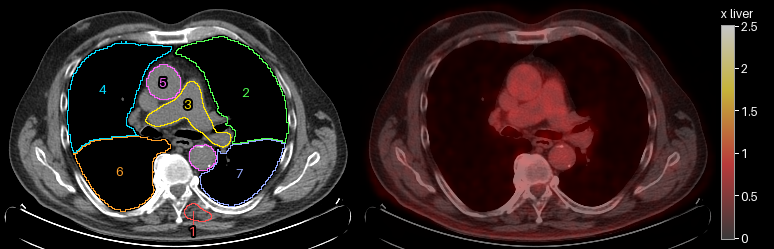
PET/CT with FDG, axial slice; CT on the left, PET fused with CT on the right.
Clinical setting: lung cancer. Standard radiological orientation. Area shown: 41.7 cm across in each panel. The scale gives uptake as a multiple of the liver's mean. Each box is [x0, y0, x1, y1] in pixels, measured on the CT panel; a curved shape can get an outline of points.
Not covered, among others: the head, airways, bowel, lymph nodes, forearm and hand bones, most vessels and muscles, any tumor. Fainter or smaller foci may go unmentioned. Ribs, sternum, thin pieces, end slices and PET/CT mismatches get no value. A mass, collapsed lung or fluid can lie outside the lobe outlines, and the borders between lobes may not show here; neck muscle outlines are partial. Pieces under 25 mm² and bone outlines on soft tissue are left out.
Thoracic level.
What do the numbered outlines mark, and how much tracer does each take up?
1: left paraspinal muscles, about 0.2 x liver
2: upper lobe of the left lung, about 0.2 x liver
3: pulmonary artery, about 0.7 x liver
4: upper lobe of the right lung, about 0.1 x liver
5: aorta, about 0.7 x liver
6: lower lobe of the right lung, about 0.2 x liver
7: lower lobe of the left lung, about 0.2 x liver
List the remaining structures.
Right paraspinal muscles: [147, 205, 174, 222]; about 0.3 x liver
Left scapula: outline 313,153 318,154 318,160 309,165 297,181 275,193 278,187 288,185 301,175 309,156
Right scapula: outline 36,148 43,152 46,162 57,172 61,181 71,186 74,191 62,185 57,180 54,172 38,159
Sternum: [152, 29, 188, 43]
Vertebrae (parts of two levels): [162, 155, 192, 183] and outline 161,162 164,178 167,182 171,183 168,190 173,198 164,198 159,205 148,212 162,199 165,191 164,180 157,172 and [181, 187, 190, 198] and [172, 200, 186, 215]
Right ribs: [65, 61, 78, 77] and [61, 94, 66, 111] and [61, 127, 69, 148] and outline 76,176 81,177 109,212 122,215 144,205 153,196 155,183 162,187 162,192 147,211 117,217 102,212 85,194
Left ribs: [277, 75, 290, 96] and [288, 113, 295, 128] and [280, 145, 291, 168] and outline 194,177 198,180 197,187 201,192 215,203 226,207 237,207 260,198 246,211 219,212 204,203 193,191 191,185